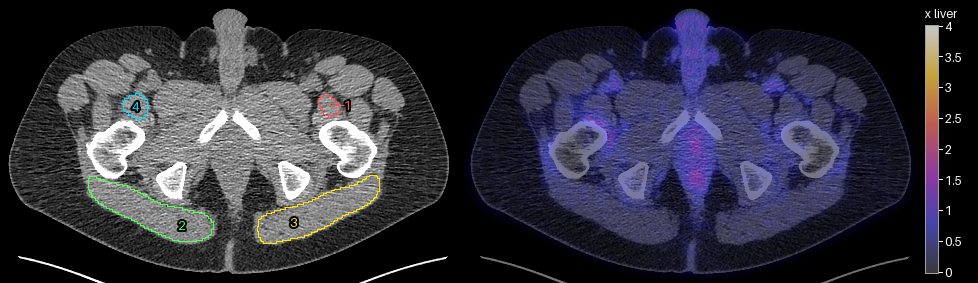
PET/CT with FDG, transverse slice; CT on the left, PET fused with CT on the right.
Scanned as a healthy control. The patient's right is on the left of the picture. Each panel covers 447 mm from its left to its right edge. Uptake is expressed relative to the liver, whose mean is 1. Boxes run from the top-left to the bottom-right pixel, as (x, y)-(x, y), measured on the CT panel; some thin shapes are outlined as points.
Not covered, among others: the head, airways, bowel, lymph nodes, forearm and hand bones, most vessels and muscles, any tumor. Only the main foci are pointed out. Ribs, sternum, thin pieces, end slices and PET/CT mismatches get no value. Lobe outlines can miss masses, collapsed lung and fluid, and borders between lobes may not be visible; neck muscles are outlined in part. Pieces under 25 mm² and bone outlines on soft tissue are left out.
Pelvic level.
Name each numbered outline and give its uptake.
1: left iliopsoas, mean uptake 0.3 times the liver's
2: right gluteus maximus, mean uptake 0.3 times the liver's
3: left gluteus maximus, mean uptake 0.3 times the liver's
4: right iliopsoas, mean uptake 0.5 times the liver's
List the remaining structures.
Left ischium: (278, 161)-(308, 198); mean uptake 0.4 times the liver's
Left pubic bone: (234, 109)-(260, 144)
Right ischium: (157, 162)-(187, 198); mean uptake 0.4 times the liver's
Right pubic bone: outline (221, 110) (224, 110) (227, 116) (224, 123) (213, 133) (207, 143) (198, 146) (197, 139) (201, 130) (213, 121)
Left femur: (319, 120)-(376, 178); mean uptake 0.2 times the liver's
Right femur: (87, 120)-(145, 178); mean uptake 0.2 times the liver's